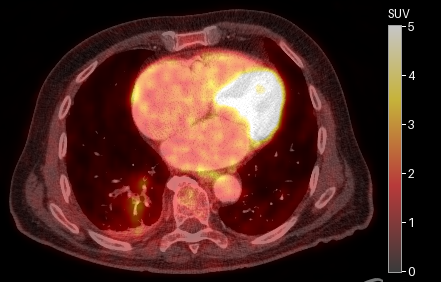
PET/CT with FDG, axial view; PET fused with CT.
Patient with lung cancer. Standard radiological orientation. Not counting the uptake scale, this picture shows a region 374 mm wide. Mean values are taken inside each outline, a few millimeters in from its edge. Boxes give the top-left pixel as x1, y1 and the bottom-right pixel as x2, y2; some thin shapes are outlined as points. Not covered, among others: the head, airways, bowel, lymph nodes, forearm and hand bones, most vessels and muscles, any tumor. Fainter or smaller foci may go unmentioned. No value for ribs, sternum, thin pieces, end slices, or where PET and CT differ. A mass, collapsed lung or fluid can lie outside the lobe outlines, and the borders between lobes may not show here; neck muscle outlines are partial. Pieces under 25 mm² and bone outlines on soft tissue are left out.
The slice passes through the chest.
Left lower lobe x1=219 y1=115 x2=317 y2=235: SUVmean 0.8. Right lower lobe x1=67 y1=112 x2=167 y2=230: SUVmean 0.6. Right middle lobe x1=71 y1=50 x2=150 y2=128: SUVmean 0.6. Left upper lobe, outline 267,39 300,69 311,101 312,115 298,114 282,125 287,84 270,57 265,44, SUVmean 0.7. Myocardium, outline 258,67 269,67 280,73 286,84 286,106 274,134 260,145 247,146 247,142 264,128 275,106 276,89 272,79 266,75 258,78 235,100 218,101 212,106 210,102 239,76, above SUV 5, the top of the scale. Left atrium, x1=162 y1=119 x2=246 y2=168, SUVmean 2.1. Right atrium, x1=133 y1=61 x2=204 y2=138, SUVmean 2.2. Left ventricle x1=211 y1=76 x2=275 y2=141: above SUV 5, the top of the scale. Right ventricle, x1=182 y1=49 x2=261 y2=103, SUVmean 2.6. Aorta x1=213 y1=175 x2=241 y2=201: SUVmean 2.2. Left deep back muscles, x1=199 y1=244 x2=246 y2=258, SUVmean 0.8. Right deep back muscles, x1=142 y1=244 x2=187 y2=260, SUVmean 0.8. Left scapula: x1=316 y1=187 x2=334 y2=207. The right scapula is at x1=50 y1=204 x2=78 y2=232. Sternum: x1=175 y1=30 x2=207 y2=49. The vertebrae (parts of two levels) are at x1=161 y1=176 x2=227 y2=251 and x1=190 y1=244 x2=198 y2=252, SUVmean 1.9. The right ribs are at x1=76 y1=62 x2=95 y2=81 and x1=59 y1=96 x2=69 y2=118 and x1=59 y1=133 x2=66 y2=158 and x1=61 y1=176 x2=69 y2=201 and x1=90 y1=232 x2=130 y2=249. Left ribs: x1=281 y1=42 x2=303 y2=66 and x1=310 y1=86 x2=320 y2=109 and x1=318 y1=129 x2=324 y2=154 and x1=310 y1=167 x2=317 y2=195 and outline 293,218 295,218 292,225 274,240 264,243 251,243 259,236 266,235 289,223.